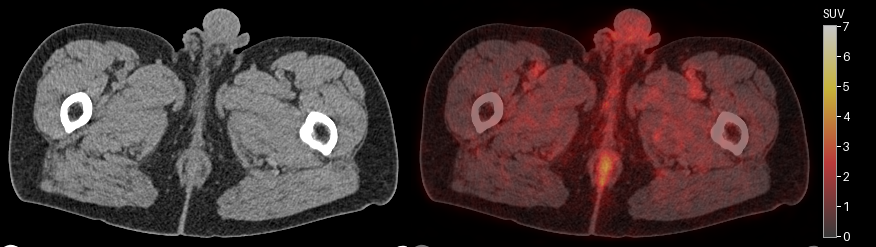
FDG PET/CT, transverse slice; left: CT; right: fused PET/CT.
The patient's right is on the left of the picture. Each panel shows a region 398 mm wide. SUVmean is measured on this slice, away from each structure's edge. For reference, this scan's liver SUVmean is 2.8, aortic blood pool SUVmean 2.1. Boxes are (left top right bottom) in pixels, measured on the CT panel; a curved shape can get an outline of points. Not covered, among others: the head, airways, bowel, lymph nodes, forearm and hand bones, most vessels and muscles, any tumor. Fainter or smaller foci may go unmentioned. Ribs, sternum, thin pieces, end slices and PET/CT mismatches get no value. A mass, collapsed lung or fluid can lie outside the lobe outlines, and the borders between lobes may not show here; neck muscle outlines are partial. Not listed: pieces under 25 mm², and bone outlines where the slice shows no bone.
Upper thighs.
Left gluteus maximus, (221 165 354 218), SUVmean about 0.8. Right gluteus maximus (49 149 152 204): SUVmean about 0.8. Left femur, (300 111 337 154), SUVmean about 1.0. The right femur is at (60 92 91 132), SUVmean about 0.9.